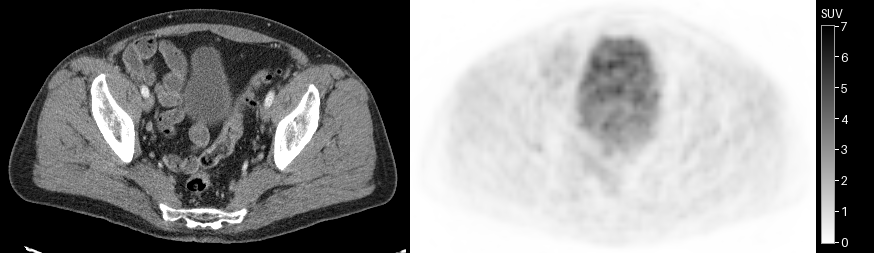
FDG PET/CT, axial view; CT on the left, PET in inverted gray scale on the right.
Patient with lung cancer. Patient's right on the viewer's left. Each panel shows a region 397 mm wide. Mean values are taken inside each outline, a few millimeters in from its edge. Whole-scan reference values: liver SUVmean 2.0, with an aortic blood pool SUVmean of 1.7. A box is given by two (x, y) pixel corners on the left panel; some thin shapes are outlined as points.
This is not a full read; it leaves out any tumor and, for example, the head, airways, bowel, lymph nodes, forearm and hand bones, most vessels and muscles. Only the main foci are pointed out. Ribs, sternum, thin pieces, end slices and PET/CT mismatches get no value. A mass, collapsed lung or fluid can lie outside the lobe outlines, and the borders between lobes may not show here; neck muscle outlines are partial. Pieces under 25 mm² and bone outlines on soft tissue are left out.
Pelvic level.
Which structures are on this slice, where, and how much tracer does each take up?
[{"structure": "urinary bladder", "location": "(184, 47)-(230, 119)", "uptake": "peak SUV 5.4 in this picture"}, {"structure": "left external iliac artery", "location": "(265, 88)-(275, 104)"}, {"structure": "right external iliac artery", "location": "(140, 85)-(148, 96)"}, {"structure": "left external iliac vein", "location": "(260, 103)-(268, 121)"}, {"structure": "right external iliac vein", "location": "(143, 96)-(153, 111)"}, {"structure": "left gluteus maximus", "location": "outline (368, 166) (369, 187) (359, 195) (305, 208) (259, 227) (246, 224) (246, 217) (254, 209) (283, 189) (321, 182)", "uptake": "SUVmean 0.6"}, {"structure": "right gluteus maximus", "location": "outline (42, 154) (139, 189) (153, 203) (161, 221) (146, 221) (130, 208) (115, 202) (40, 184) (36, 168)", "uptake": "SUVmean 0.6"}, {"structure": "left gluteus medius", "location": "(293, 96)-(370, 181)", "uptake": "SUVmean 0.8"}, {"structure": "right gluteus medius", "location": "(40, 88)-(85, 162)", "uptake": "SUVmean 0.8"}, {"structure": "left gluteus minimus", "location": "outline (331, 92) (341, 94) (341, 101) (336, 106) (335, 128) (319, 150) (305, 158) (303, 152) (322, 125) (326, 100)", "uptake": "SUVmean 1.0"}, {"structure": "right gluteus minimus", "location": "outline (74, 80) (81, 83) (88, 118) (107, 143) (111, 155) (91, 144) (71, 122) (68, 89)", "uptake": "SUVmean 1.0"}, {"structure": "left iliopsoas", "location": "(271, 68)-(332, 119)", "uptake": "SUVmean 0.8"}, {"structure": "right iliopsoas", "location": "(83, 62)-(139, 115)", "uptake": "SUVmean 0.9"}, {"structure": "left ilium", "location": "(274, 85)-(319, 168)", "uptake": "SUVmean 0.9"}, {"structure": "right ilium", "location": "(91, 76)-(133, 161)", "uptake": "SUVmean 0.9"}, {"structure": "sacrum", "location": "(160, 205)-(245, 228)", "uptake": "SUVmean 0.6"}]
Increased uptake in or close to the urinary bladder lies at (182, 51)-(233, 74), (197, 84)-(212, 94) and (219, 67)-(226, 77); highest among them: peak SUV 5.4 in this picture.